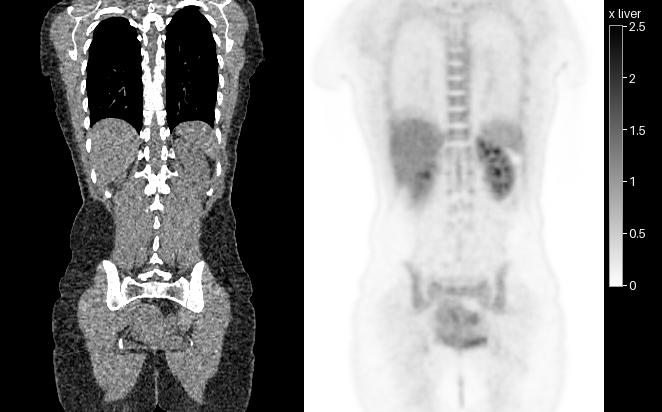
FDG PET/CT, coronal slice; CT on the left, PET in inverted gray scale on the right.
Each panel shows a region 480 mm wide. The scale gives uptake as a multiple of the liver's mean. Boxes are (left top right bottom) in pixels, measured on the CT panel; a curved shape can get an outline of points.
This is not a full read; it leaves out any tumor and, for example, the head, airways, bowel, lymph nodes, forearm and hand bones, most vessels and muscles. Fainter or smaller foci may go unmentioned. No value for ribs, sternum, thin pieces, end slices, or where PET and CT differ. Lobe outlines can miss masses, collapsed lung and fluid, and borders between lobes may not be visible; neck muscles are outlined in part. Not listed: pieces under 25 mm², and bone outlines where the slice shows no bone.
The plane lies in the back part of the trunk.
Outlined structures:
- Left kidney: (177 141 209 193); about 1.4 x liver
- Liver: (90 120 138 187); here 1.1 times the whole liver's mean
- Lower lobe of the left lung: (165 35 218 131); about 0.3 x liver
- Lower lobe of the right lung: (86 38 141 132); about 0.3 x liver
- Upper lobe of the left lung: (167 7 212 39); about 0.3 x liver
- Upper lobe of the right lung: (92 15 137 42); about 0.3 x liver
- Spleen: (175 122 218 159); about 0.8 x liver
- Left paraspinal muscles: (160 180 196 269) and (153 0 171 14); about 0.2 x liver
- Right paraspinal muscles: (115 182 153 272) and (128 0 147 18); about 0.2 x liver
- Left gluteus maximus: (168 286 228 399); about 0.2 x liver
- Right gluteus maximus: (79 289 140 398); about 0.2 x liver
- Left gluteus medius: (202 267 215 300); about 0.2 x liver
- Right gluteus medius: (92 265 106 310); about 0.2 x liver
- Left iliac bone: (186 262 203 311); about 0.7 x liver
- Right iliac bone: (103 261 122 310); about 0.7 x liver
- Sacrum: (120 277 189 305) and outline 154,270 161,271 164,274 169,274 169,276 167,279 164,279 162,273 153,271 149,275 145,276 144,279 138,278 139,274 149,273 150,271; about 0.7 x liver
- Left scapula: outline 225,0 230,0 222,7 222,12 227,22 226,36 232,41 228,52 225,49 226,23 222,13 216,5
- Right scapula: outline 76,16 80,16 80,20 75,26 73,34 76,56 75,59 72,59 69,51 74,47 72,32 76,24 and (67 7 72 14) and (96 1 99 9)
- Vertebrae (parts of 16 levels): (148 3 153 11) and (166 6 170 12) and (133 10 135 15) and (143 13 162 24) and (155 22 165 30) and (137 23 149 31) and (143 32 146 44) and (158 35 161 50) and (143 51 147 64) and (156 51 161 64) and (143 66 149 78) and (154 66 161 78) and (144 79 161 93) and (144 95 163 109) and (145 111 151 124) and (156 111 163 124) and (160 128 165 138) and (144 129 149 140) and (144 147 149 159) and (161 147 166 159) and (134 166 170 193) and (173 172 177 175) and (145 185 147 194) and (164 185 169 193) and (152 195 162 209) and (153 217 159 228) and (152 236 158 250) and (150 254 161 263); about 0.6 x liver
- Right ribs: (96 7 121 17) and (129 21 138 27) and (87 22 97 34) and (137 35 141 40) and (84 40 90 53) and (141 47 143 55) and (82 60 85 74) and (141 62 143 68) and (81 79 85 93) and (82 98 86 110) and (84 116 88 128) and (140 132 143 138) and (86 139 89 150) and (138 151 143 159) and (91 170 95 181) and (105 191 110 195)
- Left ribs: (177 0 206 8) and (205 15 214 27) and (164 19 169 27) and (213 34 218 44) and (161 35 165 42) and (161 48 163 55) and (217 56 222 68) and (161 62 163 68) and (218 75 223 87) and (217 92 221 103) and (214 108 218 121) and (215 129 219 141) and (166 129 168 135) and (168 150 174 157) and (216 163 219 175) and (206 189 210 194)
On PET there is increased uptake at (192 170 194 173), in or next to the left kidney (up to 2.1 x liver).